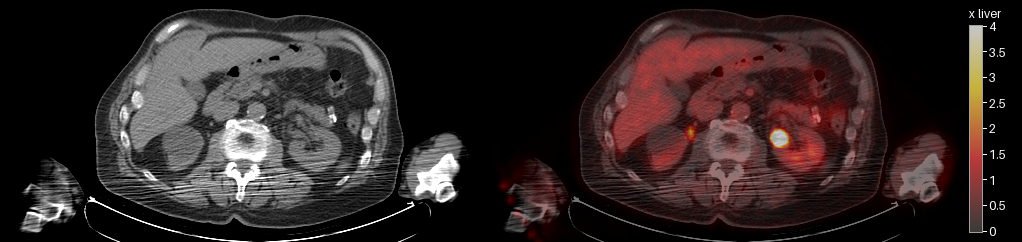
18F-FDG PET/CT, axial slice; CT on the left, PET fused with CT on the right.
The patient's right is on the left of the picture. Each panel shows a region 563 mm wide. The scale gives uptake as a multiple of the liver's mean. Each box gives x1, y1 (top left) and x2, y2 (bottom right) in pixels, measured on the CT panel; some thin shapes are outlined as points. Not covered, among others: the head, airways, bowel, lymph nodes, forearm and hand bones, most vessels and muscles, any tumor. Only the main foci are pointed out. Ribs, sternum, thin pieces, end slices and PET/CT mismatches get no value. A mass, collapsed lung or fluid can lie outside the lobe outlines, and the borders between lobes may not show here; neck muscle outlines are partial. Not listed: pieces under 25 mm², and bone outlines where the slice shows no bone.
Abdominal level.
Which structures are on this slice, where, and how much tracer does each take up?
On this slice:
- Gallbladder: x1=186 y1=81 x2=205 y2=100; mean uptake 0.3 times the liver's
- Left kidney: x1=288 y1=126 x2=341 y2=170; mean uptake 1.2 times the liver's
- Right kidney: x1=164 y1=130 x2=202 y2=170; mean uptake 0.8 times the liver's
- Liver: outline 191,31 205,34 201,48 212,39 221,38 267,39 281,43 282,46 229,68 210,71 208,75 197,80 188,80 182,76 179,82 196,102 194,114 183,123 174,124 155,135 138,151 133,147 130,138 130,121 145,103 146,84 155,58 166,44; mean uptake on this slice 0.9 times the whole liver's mean
- Pancreas: x1=225 y1=75 x2=261 y2=98 and x1=301 y1=104 x2=332 y2=126; mean uptake 0.6 times the liver's
- Spleen: x1=339 y1=163 x2=347 y2=169
- Stomach: x1=233 y1=42 x2=324 y2=76; mean uptake 0.6 times the liver's
- Aorta: x1=247 y1=102 x2=265 y2=119; mean uptake 0.7 times the liver's
- Inferior vena cava: x1=212 y1=101 x2=238 y2=120; mean uptake 0.8 times the liver's
- Left deep back muscles: x1=247 y1=176 x2=303 y2=207; mean uptake 0.3 times the liver's
- Right deep back muscles: x1=179 y1=173 x2=234 y2=204; mean uptake 0.4 times the liver's
- Left psoas: x1=269 y1=140 x2=281 y2=166
- Right psoas: x1=208 y1=135 x2=220 y2=161; mean uptake 0.3 times the liver's
- Left humerus: x1=415 y1=154 x2=456 y2=194; mean uptake 0.1 times the liver's
- Right humerus: x1=43 y1=202 x2=62 y2=220
- Vertebrae (parts of two levels): x1=234 y1=154 x2=243 y2=157 and x1=223 y1=162 x2=234 y2=175 and x1=251 y1=165 x2=260 y2=175 and x1=229 y1=170 x2=254 y2=200
- Right ribs: x1=120 y1=110 x2=125 y2=117 and x1=121 y1=132 x2=128 y2=145 and x1=143 y1=170 x2=155 y2=180
- Left ribs: x1=361 y1=152 x2=370 y2=165 and x1=338 y1=176 x2=348 y2=184
On PET there is increased uptake at x1=286 y1=129 x2=304 y2=147, in or next to the left kidney (peak above 4 times the liver's mean, the top of the scale). On PET there is increased uptake at x1=204 y1=128 x2=208 y2=136, in or next to the right kidney (peak uptake 2.9 times the liver's mean).